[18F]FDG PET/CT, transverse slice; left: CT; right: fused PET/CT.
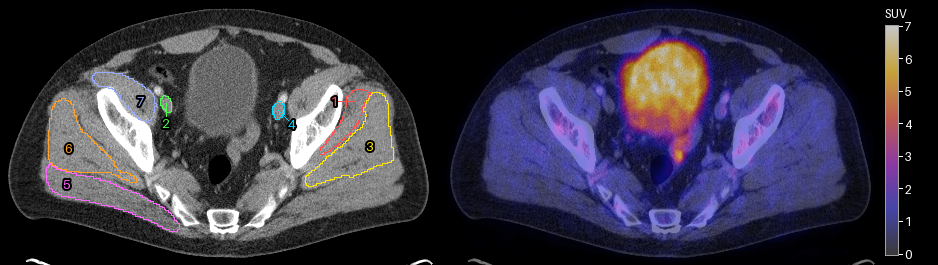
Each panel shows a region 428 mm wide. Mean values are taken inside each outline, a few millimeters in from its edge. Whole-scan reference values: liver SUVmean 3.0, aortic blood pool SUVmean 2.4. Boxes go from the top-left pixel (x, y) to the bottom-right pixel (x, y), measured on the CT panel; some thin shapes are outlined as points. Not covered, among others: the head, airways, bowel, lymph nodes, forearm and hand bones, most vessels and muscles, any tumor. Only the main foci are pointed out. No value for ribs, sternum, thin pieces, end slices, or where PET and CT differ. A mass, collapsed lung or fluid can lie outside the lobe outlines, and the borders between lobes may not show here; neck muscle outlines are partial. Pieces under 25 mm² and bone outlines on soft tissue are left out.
Pelvic level.
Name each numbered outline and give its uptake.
1: left gluteus minimus, SUVmean 1.1
2: right iliac vein
3: left gluteus medius, SUVmean 1.1
4: left external iliac vein
5: right gluteus maximus, SUVmean 0.8
6: right gluteus medius, SUVmean 1.2
7: right iliopsoas, SUVmean 1.1
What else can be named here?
Urinary bladder: (186, 46) to (257, 133); peak above SUV 7, the top of the scale
Left external iliac artery: (278, 92) to (287, 102)
Right external iliac artery: (154, 86) to (162, 94)
Left gluteus maximus: outline (392, 161) (396, 164) (398, 181) (393, 196) (309, 217) (282, 231) (271, 232) (266, 228) (277, 213) (306, 193) (344, 183); SUVmean 0.8
Right gluteus minimus: outline (77, 92) (88, 93) (93, 98) (97, 115) (124, 147) (130, 162) (105, 148) (81, 122) (74, 99); SUVmean 1.1
Left iliopsoas: (288, 66) to (347, 115); SUVmean 0.9
Left ilium: (291, 84) to (342, 168); SUVmean 1.9
Right ilium: (97, 87) to (153, 171) and (155, 186) to (168, 199); SUVmean 1.8
Sacrum: (208, 209) to (239, 234) and (172, 195) to (199, 225) and outline (271, 198) (274, 208) (271, 210) (270, 216) (265, 218) (264, 223) (261, 226) (245, 226) (268, 205); SUVmean 1.3
There is increased uptake at (234, 150) to (239, 159) (peak SUV 5.6 in this picture).